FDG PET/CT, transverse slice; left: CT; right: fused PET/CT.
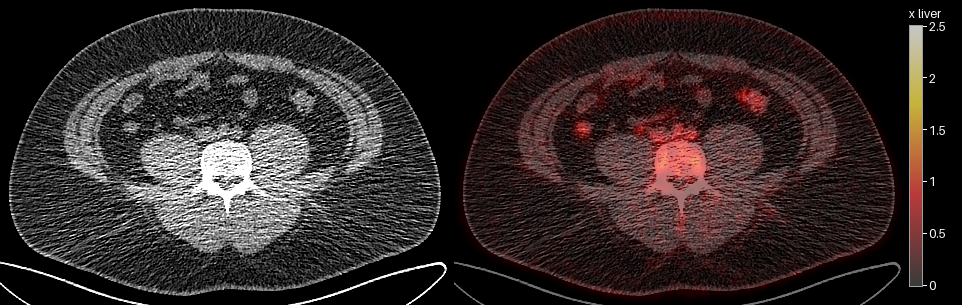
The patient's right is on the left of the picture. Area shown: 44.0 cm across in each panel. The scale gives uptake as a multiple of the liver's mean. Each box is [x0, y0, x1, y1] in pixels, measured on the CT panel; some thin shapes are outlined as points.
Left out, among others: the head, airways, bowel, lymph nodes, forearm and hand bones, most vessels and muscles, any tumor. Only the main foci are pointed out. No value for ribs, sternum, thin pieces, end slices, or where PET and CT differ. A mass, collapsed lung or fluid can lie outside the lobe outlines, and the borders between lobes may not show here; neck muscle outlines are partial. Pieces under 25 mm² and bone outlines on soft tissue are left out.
The slice passes through the abdomen.
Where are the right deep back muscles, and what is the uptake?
At [160, 195, 222, 248]; mean uptake 0.2 times the liver's.
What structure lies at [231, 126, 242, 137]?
Left common iliac artery.
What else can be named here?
Left deep back muscles: [233, 194, 298, 248]; mean uptake 0.3 times the liver's
Right common iliac artery: [217, 123, 229, 134]
Right psoas: [142, 135, 199, 183]; mean uptake 0.2 times the liver's
Left psoas: [251, 124, 306, 179]; mean uptake 0.2 times the liver's
Vertebra: [194, 140, 256, 213]; mean uptake 0.9 times the liver's